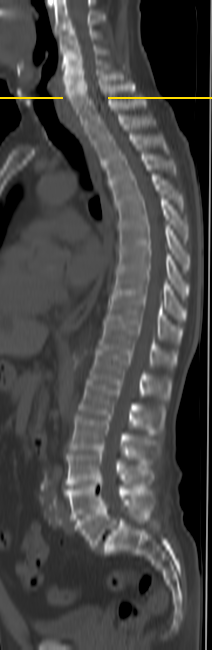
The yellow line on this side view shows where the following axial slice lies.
Level: C7.
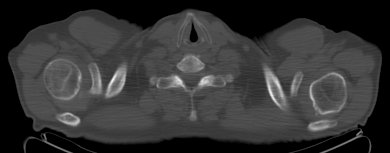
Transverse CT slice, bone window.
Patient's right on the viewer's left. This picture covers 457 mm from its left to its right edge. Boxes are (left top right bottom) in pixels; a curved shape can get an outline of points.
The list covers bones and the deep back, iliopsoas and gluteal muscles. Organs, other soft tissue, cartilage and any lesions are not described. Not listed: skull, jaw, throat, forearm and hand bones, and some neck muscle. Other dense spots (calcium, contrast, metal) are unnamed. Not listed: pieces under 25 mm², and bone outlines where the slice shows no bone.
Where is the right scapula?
At (75 65 103 99) and (56 111 79 125).
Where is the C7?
At (177 55 204 71).
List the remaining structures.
Left clavicle: (266 70 293 110)
Part of T1: (156 76 183 88) and (199 75 225 87) and (190 109 195 120)
Left humerus: (308 71 346 116)
Right clavicle: (101 69 124 98)
Right rib 1: (150 77 156 83)
Left paraspinal muscles: (198 90 222 117)
Left rib 1: (226 75 232 81)
Right humerus: (44 59 81 101)
Left scapula: (309 117 335 130) and (288 73 301 101)
Right paraspinal muscles: (159 90 185 115)